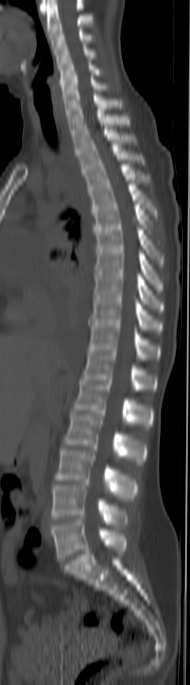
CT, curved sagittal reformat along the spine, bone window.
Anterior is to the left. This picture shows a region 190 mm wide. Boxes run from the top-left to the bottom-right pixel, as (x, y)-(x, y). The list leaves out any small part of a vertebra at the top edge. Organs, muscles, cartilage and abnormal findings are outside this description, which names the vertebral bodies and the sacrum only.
Vertebral levels from the top down:
- C2: (46, 0)-(61, 34) (cut by the top edge)
- C3: (50, 35)-(65, 49)
- C4: (56, 50)-(71, 64)
- C5: (60, 65)-(75, 79)
- C6: (62, 80)-(76, 94)
- C7: (65, 95)-(80, 110)
- T1: (68, 115)-(85, 130)
- T2: (74, 130)-(90, 149)
- T3: (80, 150)-(99, 169)
- T4: (86, 168)-(107, 189)
- T5: (90, 189)-(114, 209)
- T6: (94, 205)-(119, 229)
- T7: (96, 230)-(122, 249)
- T8: (97, 250)-(123, 271)
- T9: (95, 275)-(122, 295)
- T10: (91, 300)-(121, 324)
- T11: (90, 325)-(119, 349)
- T12: (83, 355)-(114, 379)
- L1: (75, 384)-(108, 414)
- L2: (65, 415)-(101, 444)
- L3: (57, 450)-(93, 479)
- L4: (53, 485)-(86, 514)
- L5: (52, 520)-(87, 559)
- Sacrum and coccyx: (65, 550)-(166, 674)